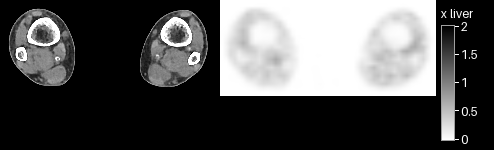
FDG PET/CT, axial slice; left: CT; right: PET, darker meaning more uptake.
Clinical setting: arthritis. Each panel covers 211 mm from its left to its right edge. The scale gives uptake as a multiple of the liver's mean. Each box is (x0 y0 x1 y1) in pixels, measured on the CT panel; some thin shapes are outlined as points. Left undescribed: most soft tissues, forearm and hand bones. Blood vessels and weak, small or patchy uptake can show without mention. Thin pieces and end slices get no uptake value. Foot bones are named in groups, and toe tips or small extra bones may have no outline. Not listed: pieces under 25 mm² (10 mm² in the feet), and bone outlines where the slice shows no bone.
Lower legs.
Left fibula: (189 50 201 63). The right fibula is at (16 46 27 60). Left tibia (162 17 191 45): about 0.1 x liver. Right tibia (26 17 59 45): about 0.1 x liver.